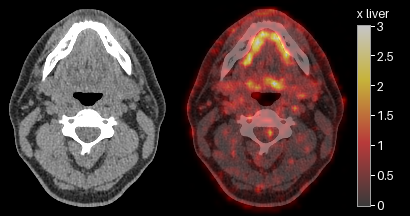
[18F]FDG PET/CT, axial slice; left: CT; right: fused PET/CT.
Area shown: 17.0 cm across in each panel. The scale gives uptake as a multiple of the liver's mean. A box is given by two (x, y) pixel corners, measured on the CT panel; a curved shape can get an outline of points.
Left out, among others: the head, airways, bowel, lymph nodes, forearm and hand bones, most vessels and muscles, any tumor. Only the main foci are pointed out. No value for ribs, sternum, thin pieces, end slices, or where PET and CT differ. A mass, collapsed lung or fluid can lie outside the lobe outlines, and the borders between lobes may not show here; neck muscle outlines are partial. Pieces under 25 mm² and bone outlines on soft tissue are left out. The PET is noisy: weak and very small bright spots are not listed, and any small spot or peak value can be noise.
Level of the upper cervical spine.
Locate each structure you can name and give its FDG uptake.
Cervical vertebra: outline (83, 109) (96, 111) (104, 125) (109, 117) (113, 117) (116, 124) (111, 125) (113, 135) (101, 138) (88, 152) (81, 153) (83, 145) (73, 136) (64, 135) (64, 125) (60, 120) (63, 116) (76, 116); about 0.6 x liver
Focal uptake at the level of the upper neck, near the midline, in front of the spine, at (86, 77)-(106, 89): peak above the display maximum of 3 x liver. There is a focus of increased uptake at the level of the upper neck, over 4 cm in front of the spine, near the midline (peak above the display maximum of 3 x liver), at (64, 30)-(111, 65). A focus of increased uptake lies at the level of the upper neck, right of the midline, in front of the spine, at (69, 80)-(81, 89); up to 2.0 x liver.